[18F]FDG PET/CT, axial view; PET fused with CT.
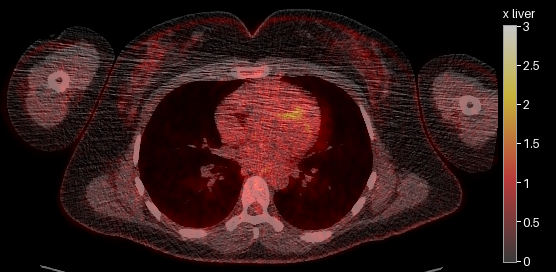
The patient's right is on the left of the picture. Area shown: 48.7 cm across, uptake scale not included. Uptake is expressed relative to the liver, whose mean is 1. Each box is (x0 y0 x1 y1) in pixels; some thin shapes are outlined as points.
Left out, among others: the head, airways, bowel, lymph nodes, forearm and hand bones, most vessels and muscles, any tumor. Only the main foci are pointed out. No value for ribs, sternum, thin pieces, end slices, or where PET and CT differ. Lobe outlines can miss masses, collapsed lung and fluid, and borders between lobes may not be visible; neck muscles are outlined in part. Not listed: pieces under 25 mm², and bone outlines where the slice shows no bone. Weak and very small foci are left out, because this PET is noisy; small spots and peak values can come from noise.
Chest.
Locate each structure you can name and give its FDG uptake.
[{"structure": "left lower lobe", "location": "(273 163 366 229)", "uptake": "mean uptake 0.3 times the liver's"}, {"structure": "right lower lobe", "location": "(141 159 241 228)", "uptake": "mean uptake 0.3 times the liver's"}, {"structure": "right middle lobe", "location": "(138 90 230 175)", "uptake": "mean uptake 0.2 times the liver's"}, {"structure": "left upper lobe", "location": "(282 78 369 177)", "uptake": "mean uptake 0.3 times the liver's"}, {"structure": "right upper lobe", "location": "outline 236,81 240,81 237,88 207,92 183,108 150,120 159,104 181,87"}, {"structure": "myocardium", "location": "(274 97 322 150)", "uptake": "mean uptake 1.2 times the liver's"}, {"structure": "left atrium", "location": "(237 137 288 167)", "uptake": "mean uptake 0.9 times the liver's"}, {"structure": "right atrium", "location": "(215 106 242 141)", "uptake": "mean uptake 0.8 times the liver's"}, {"structure": "left ventricle", "location": "(272 110 310 141)", "uptake": "mean uptake 1.0 times the liver's"}, {"structure": "right ventricle", "location": "(234 83 299 113)", "uptake": "mean uptake 0.8 times the liver's"}, {"structure": "aorta", "location": "(245 118 270 138) and (267 170 287 191)", "uptake": "mean uptake 0.9 times the liver's"}, {"structure": "left deep back muscles", "location": "(260 225 293 246)", "uptake": "mean uptake 0.3 times the liver's"}, {"structure": "right deep back muscles", "location": "(215 224 251 244)", "uptake": "mean uptake 0.3 times the liver's"}, {"structure": "left humerus", "location": "(458 96 480 115)", "uptake": "mean uptake 0.3 times the liver's"}, {"structure": "right humerus", "location": "(47 71 69 91)", "uptake": "mean uptake 0.4 times the liver's"}, {"structure": "sternum", "location": "(236 66 268 78)"}, {"structure": "vertebrae (parts of two levels)", "location": "outline 250,177 260,177 265,182 268,191 265,211 281,223 280,230 266,221 242,221 228,229 227,223 244,210 241,197 and (254 228 257 236)", "uptake": "mean uptake 0.9 times the liver's"}, {"structure": "right ribs", "location": "(134 135 139 164) and (135 178 143 193) and (147 201 159 219) and (181 229 205 236)"}, {"structure": "left ribs", "location": "(361 108 372 138) and (367 173 375 188) and (352 197 364 214) and (300 231 331 242)"}]